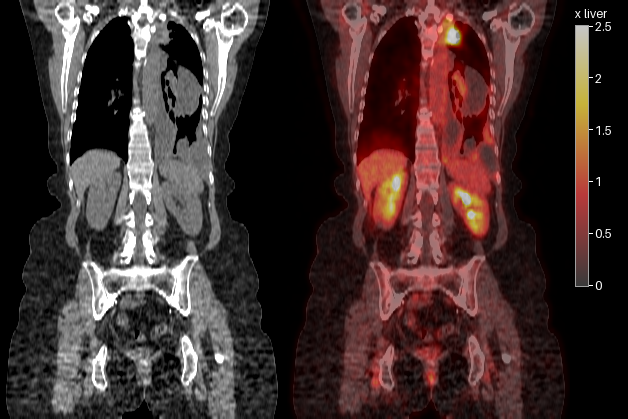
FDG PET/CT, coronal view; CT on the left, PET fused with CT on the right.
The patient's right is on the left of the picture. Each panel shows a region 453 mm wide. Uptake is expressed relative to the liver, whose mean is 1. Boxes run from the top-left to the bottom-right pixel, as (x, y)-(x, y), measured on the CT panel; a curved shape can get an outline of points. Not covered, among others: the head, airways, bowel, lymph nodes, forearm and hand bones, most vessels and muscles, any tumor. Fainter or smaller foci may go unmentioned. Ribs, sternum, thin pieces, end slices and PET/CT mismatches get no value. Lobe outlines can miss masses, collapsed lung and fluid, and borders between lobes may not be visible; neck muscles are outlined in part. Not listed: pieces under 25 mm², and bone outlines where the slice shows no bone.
The plane lies in the back part of the trunk.
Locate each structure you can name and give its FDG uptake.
Structures:
Left kidney: (162, 181)-(202, 234); mean uptake 1.4 times the liver's
Right kidney: (86, 172)-(120, 230); mean uptake 1.5 times the liver's
Liver: (72, 150)-(119, 199); mean uptake on this slice 1.1 times the whole liver's mean
Left lower lobe: (174, 113)-(198, 149); mean uptake 0.5 times the liver's
Right lower lobe: (69, 63)-(131, 162); mean uptake 0.4 times the liver's
Right middle lobe: (79, 88)-(87, 96)
Left upper lobe: (162, 22)-(202, 83) and (196, 94)-(201, 115); mean uptake 0.3 times the liver's
Right upper lobe: (81, 19)-(132, 87); mean uptake 0.2 times the liver's
Spleen: (159, 163)-(202, 193); mean uptake 0.8 times the liver's
Aorta: (143, 53)-(162, 124); mean uptake 0.8 times the liver's
Left deep back muscles: (151, 0)-(159, 5)
Right deep back muscles: (125, 0)-(137, 8)
Left gluteus maximus: (206, 369)-(232, 418) and (212, 306)-(230, 352); mean uptake 0.2 times the liver's
Right gluteus maximus: (54, 300)-(82, 412); mean uptake 0.3 times the liver's
Left gluteus medius: (191, 266)-(212, 327); mean uptake 0.3 times the liver's
Right gluteus medius: (75, 269)-(91, 327); mean uptake 0.3 times the liver's
Left psoas: (153, 175)-(166, 234); mean uptake 0.2 times the liver's
Right psoas: (116, 172)-(126, 218)
Left ilium: (172, 256)-(197, 315); mean uptake 0.4 times the liver's
Left hip bone: (181, 335)-(196, 387); mean uptake 0.3 times the liver's
Right ilium: (83, 263)-(109, 318); mean uptake 0.5 times the liver's
Right ischium: (92, 347)-(106, 390); mean uptake 0.3 times the liver's
Sacrum: (100, 266)-(175, 305); mean uptake 0.4 times the liver's
Left clavicle: (196, 9)-(209, 21)
Right clavicle: (86, 6)-(98, 15)
Left femur: (216, 353)-(222, 362)
Left humerus: (221, 3)-(247, 37); mean uptake 0.1 times the liver's
Right humerus: (55, 3)-(74, 27); mean uptake 0.2 times the liver's
Left scapula: outline (208, 16) (214, 22) (220, 22) (224, 31) (232, 34) (232, 43) (226, 53) (224, 87) (214, 115) (211, 115) (211, 109) (218, 93) (219, 44) (216, 31) (205, 30) (205, 19) and (224, 6)-(228, 12); mean uptake 0.3 times the liver's
Right scapula: (61, 16)-(79, 112) and (83, 13)-(91, 21) and (62, 0)-(73, 5); mean uptake 0.4 times the liver's
Vertebrae (parts of 13 levels): (141, 0)-(147, 2) and (138, 3)-(150, 15) and (127, 6)-(139, 21) and (147, 13)-(157, 21) and (133, 22)-(149, 40) and (135, 41)-(147, 52) and (132, 116)-(145, 130) and (129, 134)-(149, 146) and (127, 147)-(153, 168) and (128, 169)-(151, 187) and (130, 191)-(134, 202) and (143, 191)-(150, 202) and (119, 213)-(133, 227) and (146, 213)-(152, 224) and (122, 231)-(135, 246) and (143, 231)-(157, 246) and (114, 247)-(132, 262) and (146, 247)-(155, 262); mean uptake 0.7 times the liver's
Right ribs: (119, 9)-(126, 15) and (129, 22)-(133, 27) and (91, 31)-(98, 43) and (82, 53)-(85, 62) and (78, 72)-(81, 80) and (75, 88)-(77, 96) and (72, 100)-(77, 108) and (71, 113)-(75, 124) and (67, 131)-(71, 140) and (67, 153)-(68, 165) and (69, 181)-(71, 190) and (77, 200)-(79, 205)
Left ribs: (159, 13)-(164, 21) and (151, 25)-(155, 30) and (192, 34)-(197, 43) and (200, 53)-(204, 58) and (203, 69)-(207, 77) and (205, 84)-(207, 93) and (203, 97)-(207, 105) and (203, 109)-(207, 118) and (203, 125)-(206, 133) and (208, 147)-(210, 155) and (210, 172)-(213, 183)
Increased uptake in or close to the left kidney lies at (170, 191)-(183, 205) and (180, 209)-(188, 218); brightest of these: peak over 2.5 x liver, where the scale ends. On PET there is increased uptake at (102, 197)-(106, 212) and (105, 175)-(112, 190), in or next to the right kidney (highest among them: peak over 2.5 x liver, where the scale ends).
A focus of increased uptake lies in the chest, left of the midline, next to the left upper lobe, at (157, 19)-(174, 46); peak over 2.5 x liver, where the scale ends.